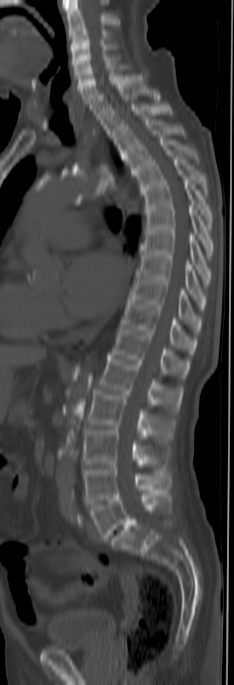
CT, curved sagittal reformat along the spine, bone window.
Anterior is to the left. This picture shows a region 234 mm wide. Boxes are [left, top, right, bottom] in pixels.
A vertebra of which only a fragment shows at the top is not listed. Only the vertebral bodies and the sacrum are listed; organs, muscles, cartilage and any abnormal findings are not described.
Vertebral levels from the top down:
- C2: [67, 0, 84, 34] (cut by the top edge)
- C3: [75, 35, 86, 44]
- C4: [71, 45, 89, 60]
- C5: [75, 60, 90, 74]
- C6: [78, 74, 94, 84]
- C7: [82, 85, 96, 100]
- T1: [93, 99, 108, 114]
- T2: [103, 114, 123, 134]
- T3: [115, 130, 136, 154]
- T4: [126, 148, 150, 170]
- T5: [137, 165, 163, 186]
- T6: [145, 185, 171, 209]
- T7: [146, 210, 174, 229]
- T8: [144, 230, 174, 254]
- T9: [140, 255, 171, 279]
- T10: [130, 280, 167, 304]
- T11: [123, 305, 159, 331]
- T12: [113, 335, 150, 359]
- L1: [102, 360, 137, 390]
- L2: [89, 395, 125, 424]
- L3: [84, 430, 118, 464]
- L4: [84, 470, 118, 499]
- L5: [92, 500, 125, 535]
- Sacrum and coccyx: [110, 515, 200, 649]